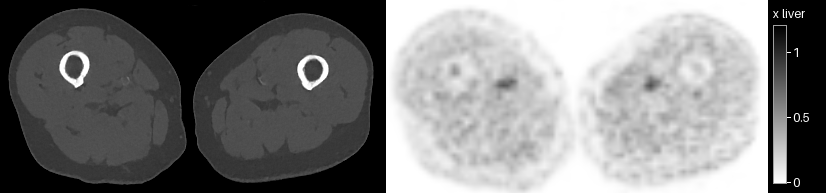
18F-FDG PET/CT, axial view (bone window); left: CT; right: PET, darker meaning more uptake.
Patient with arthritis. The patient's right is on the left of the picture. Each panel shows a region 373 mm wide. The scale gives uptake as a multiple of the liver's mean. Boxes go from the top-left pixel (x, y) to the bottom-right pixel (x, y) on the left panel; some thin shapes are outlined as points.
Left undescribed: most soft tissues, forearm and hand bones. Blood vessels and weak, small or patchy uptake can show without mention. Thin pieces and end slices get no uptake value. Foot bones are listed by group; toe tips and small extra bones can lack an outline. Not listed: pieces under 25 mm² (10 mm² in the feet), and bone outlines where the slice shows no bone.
Thighs.
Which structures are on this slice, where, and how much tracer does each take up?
Left femur (297, 53) to (329, 89): about 0.2 x liver. The right femur is at (59, 49) to (89, 86), about 0.2 x liver.